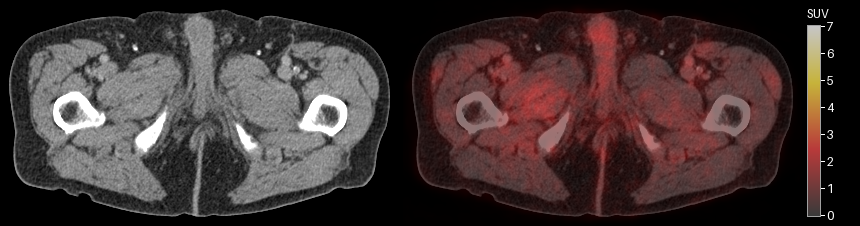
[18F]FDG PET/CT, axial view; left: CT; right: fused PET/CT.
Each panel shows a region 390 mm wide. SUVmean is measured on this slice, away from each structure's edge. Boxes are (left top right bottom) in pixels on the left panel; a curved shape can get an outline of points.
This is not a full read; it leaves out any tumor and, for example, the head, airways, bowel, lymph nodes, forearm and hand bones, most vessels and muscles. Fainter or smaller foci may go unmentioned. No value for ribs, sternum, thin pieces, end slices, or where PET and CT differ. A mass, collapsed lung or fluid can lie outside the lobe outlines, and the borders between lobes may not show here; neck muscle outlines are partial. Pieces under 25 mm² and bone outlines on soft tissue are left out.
Pelvis.
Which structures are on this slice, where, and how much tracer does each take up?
On this slice:
Left gluteus maximus: (235 146 343 201); SUVmean 0.6
Right gluteus maximus: (53 146 160 198); SUVmean 0.7
Left inferior pubic (ischiopubic) ramus and ischium: (236 123 255 150)
Right inferior pubic (ischiopubic) ramus and ischium: outline 164,111 166,115 155,141 146,150 139,148 136,137 149,128
Left femur: (298 94 346 135); SUVmean 0.5
Right femur: (53 91 104 132); SUVmean 0.6